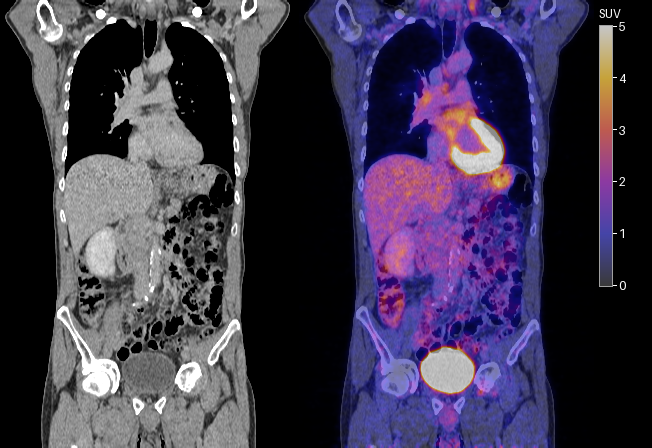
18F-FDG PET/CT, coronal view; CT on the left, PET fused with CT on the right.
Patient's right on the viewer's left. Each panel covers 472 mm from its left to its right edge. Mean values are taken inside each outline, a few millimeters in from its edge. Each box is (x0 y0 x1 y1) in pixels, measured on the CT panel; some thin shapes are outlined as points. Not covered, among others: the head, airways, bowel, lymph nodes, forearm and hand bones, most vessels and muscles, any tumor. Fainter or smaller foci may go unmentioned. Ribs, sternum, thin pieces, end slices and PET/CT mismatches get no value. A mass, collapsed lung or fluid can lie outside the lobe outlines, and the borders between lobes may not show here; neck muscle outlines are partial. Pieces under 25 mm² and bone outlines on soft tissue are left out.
The plane lies in the middle of the trunk.
The bladder is at (122 354 174 391), peak above the display maximum of SUV 5. Right kidney (86 227 116 276): mean SUV 2.2. Liver, (65 156 153 256), mean SUV 2.3. Lower lobe of the left lung, (192 120 234 179), mean SUV 0.5. Lower lobe of the right lung, (65 116 130 173), mean SUV 0.4. Middle lobe of the right lung at (95 112 111 121) and (117 124 130 128). Upper lobe of the left lung (166 22 230 130): mean SUV 0.4. Upper lobe of the right lung (68 19 142 117): mean SUV 0.4. Pancreas (167 199 181 216): mean SUV 1.8. The stomach with its contents is at (166 165 216 192), mean SUV 3.0; within 1 cm of its outline or inside it: peak above the display maximum of SUV 5. Heart muscle outline 177,126 185,127 191,131 203,148 201,160 193,166 186,166 185,168 166,166 161,164 156,156 158,152 169,161 177,161 178,163 186,163 195,158 197,150 194,142 177,130 173,130 173,127: above the display maximum of SUV 5. Left atrium, (139 112 172 149), mean SUV 2.5. The right atrium is at (129 133 151 158), mean SUV 1.6. The left ventricle is at (159 131 196 162), mean SUV 4.1. Aorta (149 227 160 280) and (148 54 172 72): mean SUV 1.7. The left iliac artery is at (183 345 188 350). The right iliac artery is at outline 150,279 154,279 156,284 153,290 149,292 149,297 146,300 146,303 142,303 138,306 131,305 133,302 138,302 139,300 141,302 145,297 and (117 330 119 336). The left external iliac vein is at (181 349 189 361), mean SUV 1.2. Left common iliac vein: (152 292 156 297). Right common iliac vein at (133 289 144 299). Right iliac vein at (114 336 121 350). The IVC is at (127 210 147 282) and (128 152 147 171), mean SUV 1.7. Portal or splenic vein: (166 206 170 209) and (112 208 116 209). The pulmonary artery is at outline 159,81 167,81 170,86 171,96 168,100 139,106 127,117 119,115 121,107 131,97 141,97 152,92, mean SUV 1.9. Right gluteus medius, (51 332 64 374), mean SUV 0.6. Left gluteus minimus: (222 334 236 365). Right gluteus minimus, (63 326 76 374), mean SUV 0.6. The left iliopsoas muscle is at outline 225,324 226,329 223,335 210,347 203,363 194,361 189,350 189,337 193,336 198,343 217,332 and (202 382 218 411), mean SUV 0.8. Right iliopsoas muscle, (73 302 120 357) and (79 397 95 415), mean SUV 0.9. Left pelvic bone around the acetabulum, (175 362 199 391), mean SUV 1.0. Left iliac bone outline 232,319 237,319 238,329 235,329 230,334 226,344 218,352 216,361 212,365 208,365 209,352 220,337 224,335: mean SUV 1.1. Left pubis at (155 397 165 413). Right iliac bone and acetabulum outline 61,306 67,306 72,325 85,341 86,346 94,357 108,358 116,364 118,385 114,393 112,393 111,381 109,385 109,382 96,372 91,372 90,370 82,372 82,354 77,348 76,341 68,326 57,316 57,311: mean SUV 0.9. The right pubis is at (133 399 143 413). The left clavicle is at (192 7 201 16). Right clavicle at (96 9 104 18). Right femur (82 371 109 396) and (71 444 76 447): mean SUV 0.7. Left humerus (241 0 256 20): mean SUV 0.7. Right humerus, (37 0 61 40), mean SUV 0.7. Right ribs at (107 17 114 23) and (84 34 93 42) and (73 51 79 57) and (68 67 72 74) and (65 82 69 91) and (65 101 69 110) and (63 122 67 134) and (62 146 66 160) and (59 178 63 188) and (60 210 64 220). The left ribs are at (181 21 194 27) and (204 36 212 42) and (220 52 224 61) and (227 73 231 81) and (230 94 233 102) and (231 114 235 125) and (233 137 238 151) and (234 163 238 175) and (235 189 238 201) and (231 223 236 233).
Focal uptake in the lower neck, left of the midline, at (171 4 174 8): SUV up to 3.3 here.